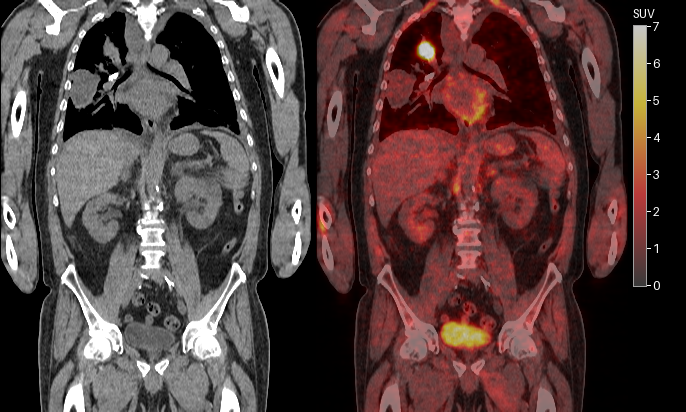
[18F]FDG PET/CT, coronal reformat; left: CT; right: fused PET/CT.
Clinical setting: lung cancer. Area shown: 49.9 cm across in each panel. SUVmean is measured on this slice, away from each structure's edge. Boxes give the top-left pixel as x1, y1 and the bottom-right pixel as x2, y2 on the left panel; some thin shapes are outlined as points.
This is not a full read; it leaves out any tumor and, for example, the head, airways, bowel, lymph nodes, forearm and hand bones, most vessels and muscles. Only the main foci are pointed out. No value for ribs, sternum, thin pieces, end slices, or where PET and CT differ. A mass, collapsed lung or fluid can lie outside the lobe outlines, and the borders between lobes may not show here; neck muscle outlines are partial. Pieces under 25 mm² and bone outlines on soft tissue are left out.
The plane lies in the middle of the trunk.
| Structure | Location | Uptake |
|---|---|---|
| left adrenal gland | x1=171 y1=161 x2=181 y2=175 | - |
| right adrenal gland | x1=116 y1=170 x2=128 y2=183 | - |
| urinary bladder | x1=124 y1=322 x2=173 y2=349 | peak SUV 6.6 in this picture |
| left kidney | x1=174 y1=176 x2=221 y2=227 | SUVmean 1.5 |
| right kidney | x1=82 y1=193 x2=119 y2=242 | SUVmean 1.8 |
| liver | x1=56 y1=131 x2=123 y2=226 and x1=131 y1=142 x2=138 y2=156 | SUVmean 1.6 |
| left lower lobe | x1=171 y1=62 x2=238 y2=134 | SUVmean 0.8 |
| right lower lobe | x1=63 y1=77 x2=142 y2=139 | SUVmean 1.1 |
| left upper lobe | x1=157 y1=13 x2=220 y2=70 | SUVmean 0.9 |
| right upper lobe | x1=74 y1=13 x2=126 y2=70 and x1=107 y1=67 x2=116 y2=72 | SUVmean 0.7 |
| spleen | x1=202 y1=131 x2=248 y2=188 | SUVmean 1.9 |
| stomach | x1=168 y1=133 x2=199 y2=154 | SUVmean 2.0 |
| left atrium | x1=129 y1=82 x2=160 y2=111 | SUVmean 1.5 |
| aorta | x1=145 y1=129 x2=162 y2=196 and x1=152 y1=45 x2=167 y2=68 | SUVmean 1.5 |
| left iliac artery | outline 163,270 168,270 171,273 180,295 173,286 168,284 | SUVmean 0.9 |
| left iliac vein | x1=152 y1=270 x2=163 y2=284 and x1=177 y1=300 x2=185 y2=314 | SUVmean 1.0 |
| right iliac vein | outline 136,268 140,270 140,282 134,288 126,306 122,308 122,298 129,287 | SUVmean 1.4 |
| inferior vena cava | x1=122 y1=135 x2=133 y2=166 | - |
| portal and splenic vein | x1=204 y1=155 x2=211 y2=162 | - |
| pulmonary artery | x1=163 y1=62 x2=184 y2=81 | SUVmean 1.2 |
| left gluteus medius | x1=235 y1=285 x2=248 y2=336 | SUVmean 1.3 |
| right gluteus medius | x1=53 y1=287 x2=68 y2=345 | SUVmean 1.1 |
| left gluteus minimus | x1=222 y1=298 x2=238 y2=342 | SUVmean 1.2 |
| right gluteus minimus | x1=68 y1=292 x2=82 y2=338 | SUVmean 1.3 |
| left iliopsoas | outline 172,225 176,230 178,241 185,247 189,247 193,255 200,296 204,296 209,290 217,287 223,277 228,275 228,282 223,293 199,319 190,319 188,317 185,302 172,271 171,260 169,259 169,230 and x1=210 y1=363 x2=221 y2=383 | SUVmean 1.1 |
| right iliopsoas | x1=82 y1=243 x2=134 y2=323 and x1=83 y1=365 x2=93 y2=379 | SUVmean 1.2 |
| left ilium and acetabulum | outline 233,262 238,264 245,275 245,280 240,282 229,294 215,324 215,332 202,334 192,341 191,347 187,351 183,351 181,345 183,331 190,322 201,320 224,293 229,282 | SUVmean 1.3 |
| left pubic bone | x1=155 y1=360 x2=168 y2=374 | SUVmean 1.4 |
| right ilium and acetabulum | outline 69,264 72,264 79,287 93,310 107,324 114,324 119,331 121,342 123,343 121,353 112,349 111,342 108,344 106,340 93,338 89,334 89,326 83,314 82,305 73,290 62,282 61,277 | SUVmean 1.2 |
| right pubic bone | x1=136 y1=361 x2=149 y2=375 | SUVmean 1.1 |
| left femur | x1=194 y1=333 x2=220 y2=359 and x1=220 y1=386 x2=238 y2=411 | SUVmean 0.8 |
| right femur | x1=83 y1=337 x2=110 y2=359 and x1=63 y1=380 x2=83 y2=411 | SUVmean 0.7 |
| left humerus | x1=266 y1=47 x2=283 y2=96 | SUVmean 0.5 |
| right humerus | x1=11 y1=90 x2=25 y2=138 | SUVmean 0.5 |
| left scapula | x1=213 y1=0 x2=248 y2=21 | SUVmean 0.9 |
| right scapula | outline 39,0 51,0 55,6 59,7 63,11 66,11 67,9 77,9 68,10 64,13 61,17 61,20 59,21 59,29 57,35 49,35 46,31 46,26 51,24 53,19 46,7 42,5 and x1=79 y1=0 x2=96 y2=8 | SUVmean 0.8 |
| vertebrae (parts of 7 levels) | x1=122 y1=0 x2=138 y2=3 and x1=153 y1=0 x2=162 y2=3 and x1=141 y1=4 x2=154 y2=8 and x1=136 y1=7 x2=156 y2=23 and x1=141 y1=24 x2=153 y2=36 and x1=157 y1=202 x2=161 y2=209 and x1=141 y1=213 x2=158 y2=224 and x1=136 y1=227 x2=163 y2=244 and x1=141 y1=251 x2=163 y2=267 and x1=141 y1=275 x2=145 y2=276 | SUVmean 1.9 |
| right ribs | x1=128 y1=7 x2=135 y2=14 and x1=92 y1=13 x2=102 y2=21 and x1=79 y1=30 x2=84 y2=36 and x1=72 y1=45 x2=76 y2=51 and x1=68 y1=62 x2=72 y2=70 and x1=65 y1=81 x2=69 y2=89 and x1=60 y1=99 x2=65 y2=109 and x1=57 y1=122 x2=62 y2=132 and x1=52 y1=144 x2=56 y2=153 and x1=51 y1=167 x2=53 y2=173 and x1=53 y1=195 x2=57 y2=205 | - |
| left ribs | x1=157 y1=7 x2=162 y2=14 and x1=193 y1=9 x2=203 y2=16 and x1=211 y1=26 x2=215 y2=33 and x1=218 y1=41 x2=222 y2=48 and x1=221 y1=56 x2=227 y2=63 and x1=228 y1=71 x2=234 y2=81 and x1=233 y1=90 x2=239 y2=100 and x1=240 y1=110 x2=246 y2=121 and x1=247 y1=135 x2=251 y2=145 and x1=252 y1=163 x2=255 y2=169 | - |
There is a focus of increased uptake in the right lung field, in or next to the right upper lobe (peak above SUV 7, the top of the scale), at x1=99 y1=39 x2=119 y2=63. A focus of increased uptake lies in the lower neck, left of the midline, at x1=174 y1=0 x2=189 y2=8; peak SUV 4.1 in this picture. There is a focus of increased uptake in the lower neck, right of the midline (peak SUV 3.6 in this picture), at x1=105 y1=2 x2=118 y2=12. There is a focus of increased uptake in the lower neck or upper chest, left of the midline, next to a left rib (peak SUV 2.7 in this picture), at x1=202 y1=17 x2=207 y2=23. There is a focus of increased uptake in the chest, right of the midline, next to the right upper lobe (peak SUV 2.7 in this picture), at x1=87 y1=24 x2=89 y2=29.